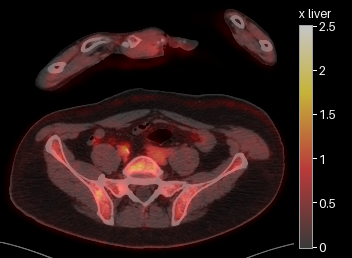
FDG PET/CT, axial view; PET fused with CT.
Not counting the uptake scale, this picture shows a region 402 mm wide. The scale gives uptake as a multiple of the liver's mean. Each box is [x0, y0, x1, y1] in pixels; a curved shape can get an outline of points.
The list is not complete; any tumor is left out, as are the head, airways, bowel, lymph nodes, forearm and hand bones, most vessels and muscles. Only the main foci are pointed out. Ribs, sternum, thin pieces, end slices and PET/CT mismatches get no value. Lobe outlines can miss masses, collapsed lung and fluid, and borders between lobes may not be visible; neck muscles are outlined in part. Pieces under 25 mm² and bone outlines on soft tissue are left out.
Pelvis.
Left iliac artery: [155, 148, 178, 156]. Right iliac artery at [118, 145, 125, 152]. Left iliac vein, [147, 146, 166, 164], about 1.0 x liver. Right iliac vein: [120, 153, 127, 159]. The left paraspinal muscles are at [147, 202, 168, 227], about 0.2 x liver. Right paraspinal muscles, [117, 202, 140, 225], about 0.2 x liver. The left gluteus maximus is at [190, 211, 204, 218]. Right gluteus maximus at [74, 205, 96, 219]. Left gluteus medius outline 236,171 241,171 241,175 225,194 207,206 198,209 191,208 193,199 202,191: about 0.2 x liver. Right gluteus medius outline 45,154 51,155 90,192 95,201 93,207 89,207 68,194 52,181 47,173: about 0.2 x liver. Left psoas muscle [168, 148, 197, 173]: about 0.3 x liver. Left iliacus muscle, outline 231,153 229,164 221,172 203,181 191,181 191,176 209,171, about 0.2 x liver. Right iliopsoas muscle, [64, 144, 119, 177], about 0.3 x liver. Left iliac bone outline 238,152 243,153 245,157 247,163 245,167 238,168 199,190 190,199 184,217 177,224 172,225 172,203 186,184 200,184 218,176: about 0.8 x liver. Right iliac bone outline 54,134 60,139 66,160 78,173 91,180 96,180 101,175 100,183 112,202 112,224 104,222 98,215 97,202 90,189 46,150 45,145: about 0.8 x liver. Sacrum [101, 175, 185, 208]: about 0.7 x liver. Vertebra, [123, 156, 162, 175], about 1.1 x liver.